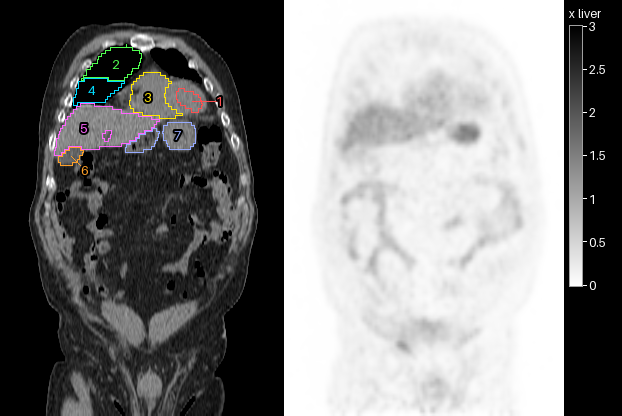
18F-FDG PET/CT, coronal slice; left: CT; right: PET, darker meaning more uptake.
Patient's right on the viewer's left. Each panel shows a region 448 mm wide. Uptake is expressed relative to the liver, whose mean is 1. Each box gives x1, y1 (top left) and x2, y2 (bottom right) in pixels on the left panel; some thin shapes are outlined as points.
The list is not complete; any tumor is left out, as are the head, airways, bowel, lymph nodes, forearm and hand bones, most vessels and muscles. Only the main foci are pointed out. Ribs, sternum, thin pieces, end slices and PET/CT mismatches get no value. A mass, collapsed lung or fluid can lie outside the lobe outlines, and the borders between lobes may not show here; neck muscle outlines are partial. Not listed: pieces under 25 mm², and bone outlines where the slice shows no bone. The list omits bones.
The plane lies in the front part of the trunk.
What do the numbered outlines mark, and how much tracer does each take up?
1: left ventricle, mean uptake 0.6 times the liver's
2: right upper lobe, mean uptake 0.2 times the liver's
3: right ventricle, mean uptake 0.7 times the liver's
4: right middle lobe, mean uptake 0.3 times the liver's
5: liver, here 0.9 times the whole liver's mean
6: gallbladder, mean uptake 0.5 times the liver's
7: stomach, mean uptake 0.8 times the liver's
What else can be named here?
Left upper lobe: x1=152 y1=50 x2=201 y2=80; mean uptake 0.2 times the liver's
Myocardium: x1=165 y1=81 x2=206 y2=115